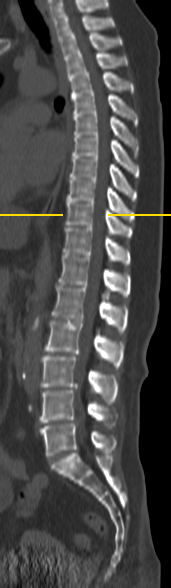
The yellow line on this side view shows where the following axial slice lies.
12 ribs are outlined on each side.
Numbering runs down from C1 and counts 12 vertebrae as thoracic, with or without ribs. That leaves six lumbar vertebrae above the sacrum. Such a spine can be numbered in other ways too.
The line runs through the body of T11.
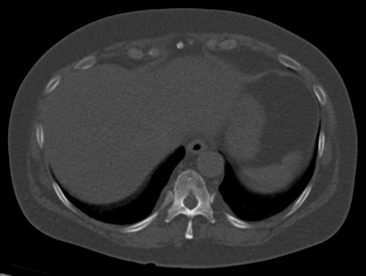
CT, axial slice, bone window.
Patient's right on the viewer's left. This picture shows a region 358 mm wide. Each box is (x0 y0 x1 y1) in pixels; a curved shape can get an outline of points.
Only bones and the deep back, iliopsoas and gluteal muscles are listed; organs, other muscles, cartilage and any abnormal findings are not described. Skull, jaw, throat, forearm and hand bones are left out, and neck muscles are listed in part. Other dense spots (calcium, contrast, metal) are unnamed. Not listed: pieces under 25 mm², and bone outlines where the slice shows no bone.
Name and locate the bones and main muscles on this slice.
On this slice:
Part of T10: (185 220 192 237)
T11 vertebra: (165 171 214 222)
Left 7th rib: (279 55 300 70)
Left 8th rib: (313 86 324 105)
Left 9th rib: (318 132 323 157)
Left 10th rib: (284 187 309 217)
Left 11th rib: (225 214 247 227)
Right 7th rib: (75 57 94 68)
Right 8th rib: (45 77 60 93)
Right 9th rib: (36 126 43 148)
Right 10th rib: (53 183 76 212)
Right 11th rib: (124 212 158 231) and (163 193 171 207)
Left deep back muscles: (195 220 244 242)
Right deep back muscles: (135 220 184 243)